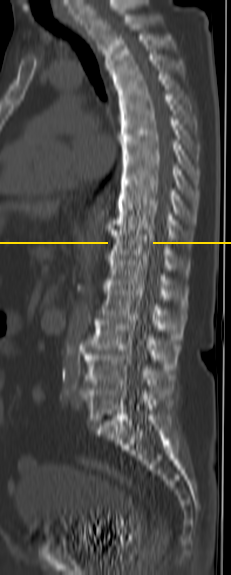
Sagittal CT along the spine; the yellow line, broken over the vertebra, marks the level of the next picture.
The slice is at T12.
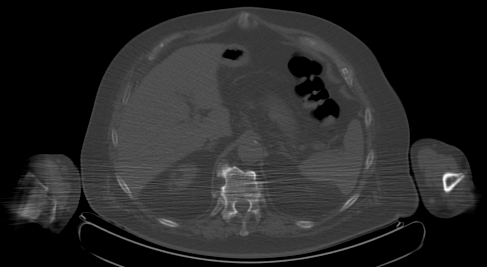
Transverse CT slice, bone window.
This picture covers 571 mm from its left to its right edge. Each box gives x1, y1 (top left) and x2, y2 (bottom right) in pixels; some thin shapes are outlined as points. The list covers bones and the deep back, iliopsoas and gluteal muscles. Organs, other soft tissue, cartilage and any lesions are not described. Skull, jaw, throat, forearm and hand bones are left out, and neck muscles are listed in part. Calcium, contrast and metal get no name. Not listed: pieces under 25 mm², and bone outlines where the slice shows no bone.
| Structure | Location |
|---|---|
| part of T11 | x1=240 y1=222 x2=247 y2=235 |
| T12 vertebra | x1=221 y1=167 x2=260 y2=220 |
| left 7th rib | x1=345 y1=73 x2=351 y2=84 |
| left 8th rib | x1=365 y1=109 x2=370 y2=124 |
| left 9th rib | x1=366 y1=151 x2=373 y2=167 |
| left 10th rib | x1=341 y1=194 x2=358 y2=210 |
| left 11th rib | x1=295 y1=221 x2=314 y2=227 |
| right 8th rib | x1=123 y1=87 x2=129 y2=103 |
| right 9th rib | x1=112 y1=129 x2=116 y2=144 |
| right 10th rib | x1=116 y1=176 x2=131 y2=197 |
| right 11th rib | x1=157 y1=218 x2=177 y2=226 |
| right 12th rib | x1=213 y1=200 x2=222 y2=212 |
| left humerus | x1=442 y1=171 x2=463 y2=192 |
| right humerus | x1=52 y1=199 x2=56 y2=213 |
| left deep back muscles | x1=249 y1=218 x2=290 y2=235 |
| right deep back muscles | x1=193 y1=219 x2=238 y2=236 |